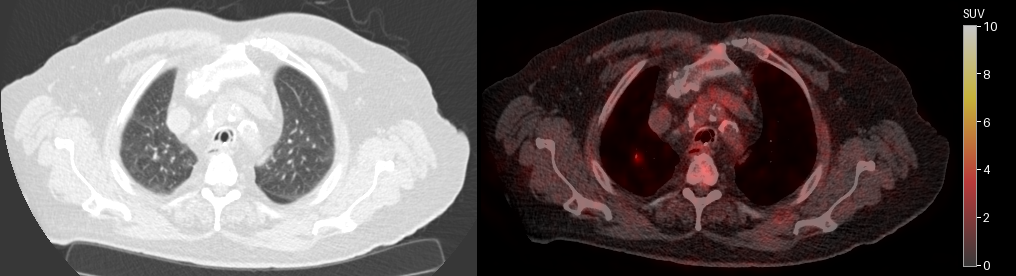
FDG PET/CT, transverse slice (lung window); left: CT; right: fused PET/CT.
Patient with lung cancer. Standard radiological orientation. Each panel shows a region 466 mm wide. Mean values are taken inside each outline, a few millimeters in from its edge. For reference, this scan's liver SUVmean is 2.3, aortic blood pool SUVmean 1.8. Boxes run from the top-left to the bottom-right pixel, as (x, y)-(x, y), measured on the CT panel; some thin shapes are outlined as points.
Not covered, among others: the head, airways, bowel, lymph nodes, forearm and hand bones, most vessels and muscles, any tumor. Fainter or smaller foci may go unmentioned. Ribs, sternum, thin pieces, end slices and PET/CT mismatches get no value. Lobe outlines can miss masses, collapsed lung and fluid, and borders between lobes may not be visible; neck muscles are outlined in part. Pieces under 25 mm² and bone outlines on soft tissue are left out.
Chest.
[{"structure": "left lower lobe", "location": "(271, 197)-(294, 204)"}, {"structure": "left upper lobe", "location": "(254, 66)-(334, 199)", "uptake": "SUVmean 0.5, well below the liver"}, {"structure": "right upper lobe", "location": "(120, 69)-(196, 194)", "uptake": "SUVmean 0.6, well below the liver"}, {"structure": "aorta", "location": "(232, 109)-(237, 116)"}, {"structure": "left deep back muscles", "location": "(224, 203)-(262, 228)", "uptake": "SUVmean 0.8"}, {"structure": "right deep back muscles", "location": "(175, 200)-(213, 228)", "uptake": "SUVmean 0.7"}, {"structure": "left scapula", "location": "outline (378, 161) (391, 161) (393, 168) (380, 172) (372, 191) (352, 208) (350, 218) (355, 226) (344, 231) (335, 225) (322, 225) (315, 233) (313, 228) (317, 221) (337, 217) (369, 190)", "uptake": "SUVmean 0.8"}, {"structure": "right scapula", "location": "outline (57, 138) (73, 143) (73, 161) (78, 172) (101, 196) (125, 205) (130, 214) (128, 218) (110, 207) (103, 207) (96, 214) (83, 207) (91, 195) (90, 189) (74, 171) (70, 153) (56, 146)", "uptake": "SUVmean 0.9"}, {"structure": "sternum", "location": "(201, 44)-(257, 92)"}, {"structure": "vertebra", "location": "(206, 154)-(236, 185) and outline (203, 189) (206, 192) (210, 191) (217, 199) (225, 197) (229, 192) (232, 194) (235, 191) (239, 192) (239, 198) (228, 202) (220, 209) (217, 217) (219, 225) (217, 230) (214, 205) (210, 199) (203, 196) (201, 193)", "uptake": "SUVmean 2.5"}, {"structure": "right ribs", "location": "outline (161, 62) (162, 65) (137, 95) (123, 121) (118, 122) (121, 109) (135, 86) (149, 69) and (112, 162)-(134, 193) and (170, 194)-(189, 205)"}, {"structure": "left ribs", "location": "outline (287, 50) (313, 69) (327, 91) (328, 102) (323, 89) (310, 74) (285, 61) and outline (338, 166) (339, 174) (331, 190) (320, 201) (311, 204) (317, 198) (326, 180)"}]